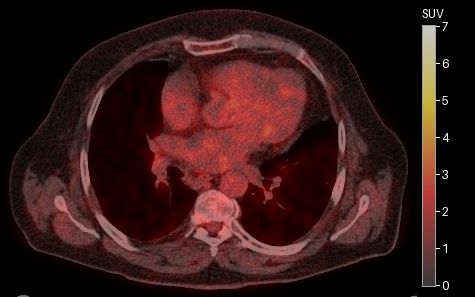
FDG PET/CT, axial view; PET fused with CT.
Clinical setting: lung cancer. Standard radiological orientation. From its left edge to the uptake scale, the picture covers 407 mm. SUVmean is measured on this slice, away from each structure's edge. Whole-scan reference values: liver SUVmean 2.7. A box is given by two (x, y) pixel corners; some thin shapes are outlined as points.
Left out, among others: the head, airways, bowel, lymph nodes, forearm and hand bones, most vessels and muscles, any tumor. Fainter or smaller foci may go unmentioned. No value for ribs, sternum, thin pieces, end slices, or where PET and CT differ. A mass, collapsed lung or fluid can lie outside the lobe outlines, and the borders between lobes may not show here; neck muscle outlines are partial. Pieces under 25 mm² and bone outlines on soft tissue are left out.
Thoracic level.
Left lower lobe (240, 167)-(332, 244): SUVmean 0.7, well below the liver. The right lower lobe is at (116, 179)-(196, 240), SUVmean 0.7, well below the liver. The right middle lobe is at (114, 62)-(167, 167), SUVmean 0.5, well below the liver. Left upper lobe (262, 119)-(338, 187): SUVmean 0.6, well below the liver. Right upper lobe (89, 77)-(153, 224): SUVmean 0.5, well below the liver. Myocardium, outline (273, 70) (292, 70) (301, 76) (305, 87) (304, 110) (298, 126) (287, 138) (270, 146) (260, 146) (259, 140) (276, 133) (288, 121) (296, 98) (294, 85) (287, 78) (269, 79) (244, 107) (229, 104) (229, 100) (253, 77), SUVmean 1.7, below the liver. Left atrium, (185, 125)-(256, 170), SUVmean 2.0, below the liver. Right atrium, (160, 77)-(198, 127), SUVmean 1.8, below the liver. Left ventricle, (226, 79)-(295, 141), SUVmean 2.0, below the liver. The right ventricle is at (186, 59)-(268, 99), SUVmean 1.7, below the liver. The aorta is at (220, 171)-(247, 196) and (200, 102)-(225, 127), SUVmean 2.0, below the liver. Pulmonary artery at (157, 159)-(165, 169). The left deep back muscles are at (219, 242)-(259, 266), SUVmean 0.9. Right deep back muscles, (169, 242)-(208, 264), SUVmean 0.9. The left scapula is at (332, 195)-(368, 239). The right scapula is at (54, 196)-(97, 236). The sternum is at (185, 36)-(238, 55). Vertebrae (parts of three levels): (194, 190)-(233, 223) and (219, 227)-(228, 233) and (197, 228)-(205, 233) and (194, 233)-(230, 246) and (211, 247)-(216, 255). Right ribs: (88, 90)-(102, 127) and (80, 151)-(88, 195) and outline (97, 214) (124, 234) (128, 243) (138, 250) (126, 249) (114, 240) (100, 223) and (186, 217)-(196, 234). Left ribs: (297, 48)-(324, 84) and (339, 122)-(344, 153) and (331, 170)-(344, 206) and outline (234, 218) (260, 244) (290, 247) (305, 243) (295, 252) (260, 252) (247, 246) (232, 231) (230, 224).